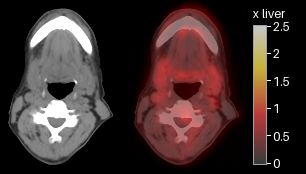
PET/CT with FDG, axial slice; CT on the left, PET fused with CT on the right.
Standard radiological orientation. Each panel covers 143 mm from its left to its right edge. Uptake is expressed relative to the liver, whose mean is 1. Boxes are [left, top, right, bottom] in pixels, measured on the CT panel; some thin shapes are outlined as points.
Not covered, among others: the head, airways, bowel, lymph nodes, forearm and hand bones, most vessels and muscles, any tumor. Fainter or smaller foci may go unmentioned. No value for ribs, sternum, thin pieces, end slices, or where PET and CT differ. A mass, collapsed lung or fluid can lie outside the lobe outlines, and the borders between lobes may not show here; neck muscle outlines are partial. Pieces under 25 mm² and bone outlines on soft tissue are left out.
Level of the middle cervical spine.
Outlined structures:
- Cervical vertebrae (parts of two levels): [52, 100, 62, 105] and [35, 103, 77, 142]